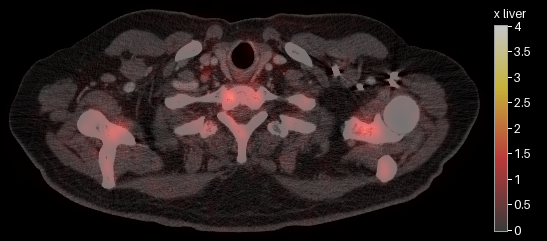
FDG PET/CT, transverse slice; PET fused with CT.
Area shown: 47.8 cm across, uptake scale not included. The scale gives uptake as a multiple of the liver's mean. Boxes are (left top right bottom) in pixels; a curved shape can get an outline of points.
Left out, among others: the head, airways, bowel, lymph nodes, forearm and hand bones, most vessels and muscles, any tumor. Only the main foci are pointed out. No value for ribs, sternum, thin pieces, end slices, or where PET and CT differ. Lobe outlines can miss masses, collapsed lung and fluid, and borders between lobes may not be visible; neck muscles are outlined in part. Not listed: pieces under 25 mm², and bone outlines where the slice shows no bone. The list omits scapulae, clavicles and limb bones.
Level of the thoracic inlet.
Structures:
Left deep back muscles: (249 131 278 160); mean uptake 0.1 times the liver's
Right deep back muscles: (206 129 235 160); mean uptake 0.2 times the liver's
Vertebrae (parts of two levels): (222 86 262 110) and outline 219,112 224,112 239,124 247,123 260,112 267,114 245,141 244,162 237,160 239,144 231,129 217,117 and (200 121 215 137) and (268 121 287 136); mean uptake 0.9 times the liver's
Right ribs: (166 90 220 108) and (177 117 203 133)
Left ribs: (266 92 313 108) and (281 115 312 131)
Focal uptake at the level of the lower neck, 12 cm left of the midline, at (360 126 371 132): peak uptake 1.6 times the liver's mean.